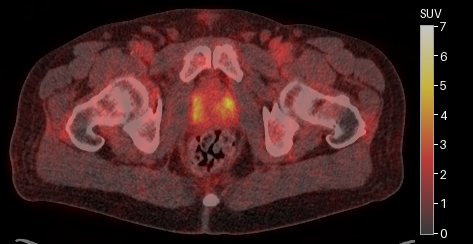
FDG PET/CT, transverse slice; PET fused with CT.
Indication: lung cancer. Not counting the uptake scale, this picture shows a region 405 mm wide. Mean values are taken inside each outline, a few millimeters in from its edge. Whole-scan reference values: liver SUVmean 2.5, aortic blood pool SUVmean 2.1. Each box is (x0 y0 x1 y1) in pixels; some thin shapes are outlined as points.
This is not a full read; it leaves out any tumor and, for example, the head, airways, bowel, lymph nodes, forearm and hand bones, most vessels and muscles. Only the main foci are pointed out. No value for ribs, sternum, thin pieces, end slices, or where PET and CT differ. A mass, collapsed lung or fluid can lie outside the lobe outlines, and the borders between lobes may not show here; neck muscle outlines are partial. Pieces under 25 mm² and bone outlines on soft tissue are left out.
The slice passes through the pelvis.
Outlined structures:
- Right femoral artery: (130 41 138 52)
- Right femoral vein: (138 43 152 55)
- Left gluteus maximus: (230 146 368 209); SUVmean 0.7
- Right gluteus maximus: (42 144 187 206); SUVmean 0.7
- Right gluteus medius: (51 110 63 132)
- Left iliopsoas: (292 50 334 88); SUVmean 1.1
- Right iliopsoas: (93 49 134 75); SUVmean 1.0
- Left acetabulum and ischium: (262 106 298 155); SUVmean 1.5
- Left pubic bone: (213 43 243 82); SUVmean 1.5
- Right hip bone around the acetabulum: (124 100 161 152); SUVmean 1.3
- Right pubic bone: (179 46 211 82); SUVmean 1.7
- Coccyx or lowest sacrum: (204 193 218 205)
- Left femur: (280 80 364 147); SUVmean 0.9
- Right femur: (65 76 147 151); SUVmean 1.2
There is increased uptake outside the named organs at (195 99 199 108) (peak SUV 4.1 in this picture). Uptake is also increased at (225 98 232 108) (peak SUV 5.4 in this picture).